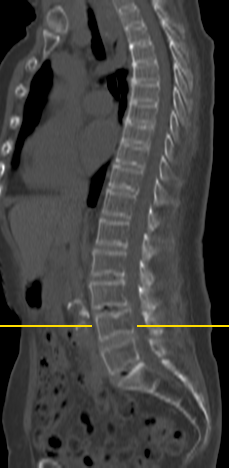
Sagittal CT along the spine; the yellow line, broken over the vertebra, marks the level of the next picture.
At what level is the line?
The line crosses the L4 vertebral body.
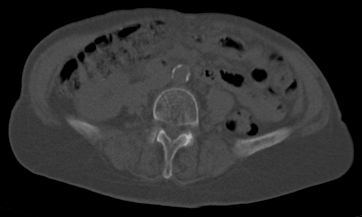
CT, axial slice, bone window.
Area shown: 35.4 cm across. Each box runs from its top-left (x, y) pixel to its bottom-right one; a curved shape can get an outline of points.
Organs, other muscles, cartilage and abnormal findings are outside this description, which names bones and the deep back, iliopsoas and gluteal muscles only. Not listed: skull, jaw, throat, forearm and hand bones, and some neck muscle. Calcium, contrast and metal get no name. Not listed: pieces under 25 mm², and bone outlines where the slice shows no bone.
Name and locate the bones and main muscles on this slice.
[{"structure": "L4", "location": "(153, 89) to (197, 125) and (156, 130) to (189, 177)"}, {"structure": "part of L5", "location": "(149, 130) to (155, 142) and (189, 132) to (194, 143)"}, {"structure": "left iliac bone", "location": "(233, 127) to (292, 157)"}, {"structure": "right iliac bone", "location": "(65, 117) to (101, 139)"}, {"structure": "left paraspinal muscles", "location": "(176, 144) to (231, 182)"}, {"structure": "right paraspinal muscles", "location": "(105, 137) to (160, 176)"}, {"structure": "left psoas muscle", "location": "(207, 90) to (231, 122)"}, {"structure": "right psoas muscle", "location": "(126, 81) to (149, 114)"}]